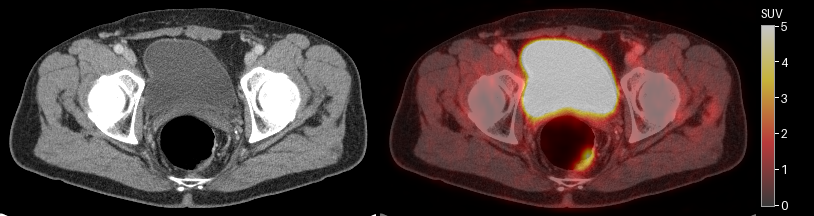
[18F]FDG PET/CT, axial slice; CT on the left, PET fused with CT on the right.
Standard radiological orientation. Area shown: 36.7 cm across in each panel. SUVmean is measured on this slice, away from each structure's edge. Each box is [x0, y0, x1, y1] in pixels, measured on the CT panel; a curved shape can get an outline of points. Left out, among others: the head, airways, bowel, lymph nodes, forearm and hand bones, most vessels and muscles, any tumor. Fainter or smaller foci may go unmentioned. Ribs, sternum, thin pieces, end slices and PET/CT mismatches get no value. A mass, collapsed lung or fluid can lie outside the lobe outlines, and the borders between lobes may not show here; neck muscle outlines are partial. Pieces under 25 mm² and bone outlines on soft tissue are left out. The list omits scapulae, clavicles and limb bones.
Pelvis.
On this slice:
Left iliac or femoral artery: [255, 44, 263, 54]
Right iliac or femoral artery: [113, 44, 123, 53]
Left iliac or femoral vein: [244, 50, 255, 65]
Right iliac or femoral vein: [123, 49, 135, 63]
Left gluteus maximus: [216, 129, 340, 190]; SUVmean about 0.7
Right gluteus maximus: [41, 135, 166, 190]; SUVmean about 0.5
Left gluteus medius: [309, 70, 345, 133]; SUVmean about 1.1
Right gluteus medius: [36, 72, 74, 137]; SUVmean about 0.7
Left gluteus minimus: [298, 63, 325, 123]; SUVmean about 0.9
Right gluteus minimus: outline 67,87 71,90 72,99 94,128 81,125 67,111 62,102; SUVmean about 0.9
Left iliopsoas: [259, 40, 300, 69]; SUVmean about 0.8
Right iliopsoas: [79, 43, 123, 71]; SUVmean about 0.8
Left hip bone: [241, 67, 295, 142]; SUVmean about 0.8
Right hip bone: [92, 70, 145, 143]; SUVmean about 0.7
Sacrum: [172, 177, 208, 186]
There is increased uptake at [141, 40, 236, 117] and [206, 153, 210, 159] (brightest of these: peak over SUV 5, where the scale ends).